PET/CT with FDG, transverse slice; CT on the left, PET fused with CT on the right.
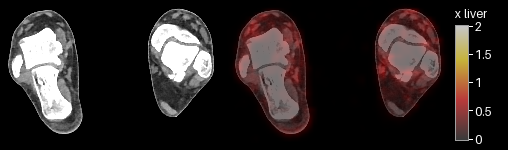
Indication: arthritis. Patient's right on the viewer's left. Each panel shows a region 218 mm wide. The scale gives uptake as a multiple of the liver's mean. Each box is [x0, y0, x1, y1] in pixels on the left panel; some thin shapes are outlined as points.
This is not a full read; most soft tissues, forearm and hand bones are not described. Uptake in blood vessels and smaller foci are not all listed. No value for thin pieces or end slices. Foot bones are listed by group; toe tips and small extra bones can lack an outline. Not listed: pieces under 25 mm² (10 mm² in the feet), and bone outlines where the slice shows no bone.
The slice passes through the ankles or feet.
Left fibula [192, 50, 211, 77]: mean uptake 0.1 times the liver's. Right fibula at [12, 55, 25, 77]. Left tibia [152, 24, 200, 52]: mean uptake 0.1 times the liver's. Left tarsal bones [161, 39, 200, 80]: mean uptake 0.1 times the liver's. Right tarsal bones, [20, 28, 70, 120], mean uptake 0.1 times the liver's.